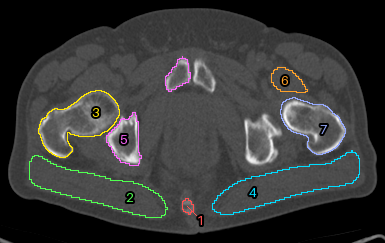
Transverse CT slice, bone window.
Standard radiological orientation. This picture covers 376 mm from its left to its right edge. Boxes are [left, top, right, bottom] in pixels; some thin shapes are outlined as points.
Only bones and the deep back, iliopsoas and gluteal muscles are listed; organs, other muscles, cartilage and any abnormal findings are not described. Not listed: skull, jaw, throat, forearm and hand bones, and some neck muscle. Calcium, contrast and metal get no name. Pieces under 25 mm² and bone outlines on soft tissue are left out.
Pelvis.
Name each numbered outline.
1: coccyx or lowest sacrum
2: right gluteus maximus
3: right femur
4: left gluteus maximus
5: right hip bone
6: left iliopsoas
7: left femur
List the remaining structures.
Left ischium: [243, 118, 281, 166]
Left pubic body: [192, 58, 215, 92]
Right iliopsoas: [74, 64, 113, 86]